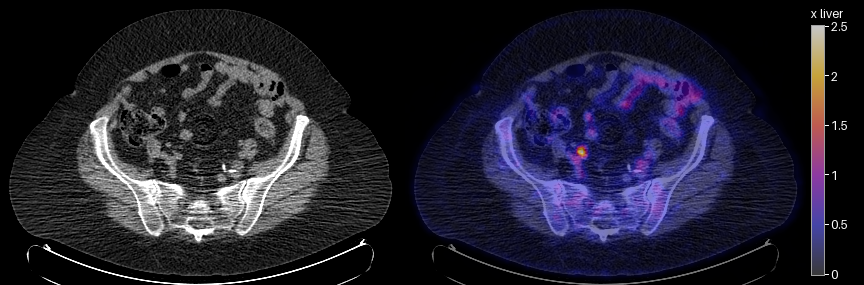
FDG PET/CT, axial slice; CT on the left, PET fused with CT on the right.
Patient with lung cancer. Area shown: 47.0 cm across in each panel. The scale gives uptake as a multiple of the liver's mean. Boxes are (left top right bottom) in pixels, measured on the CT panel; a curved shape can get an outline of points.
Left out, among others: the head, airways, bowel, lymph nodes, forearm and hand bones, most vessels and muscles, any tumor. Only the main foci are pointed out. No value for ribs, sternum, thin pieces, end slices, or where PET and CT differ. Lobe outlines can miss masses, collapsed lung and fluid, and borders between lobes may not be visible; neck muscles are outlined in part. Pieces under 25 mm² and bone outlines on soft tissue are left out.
Pelvis.
The left iliac artery is at (236 154 240 158). Right iliac artery: (161 152 167 158). Left iliac vein: (231 160 243 172). Right iliac vein at (165 157 174 165). The right deep back muscles are at (172 230 191 240). Left gluteus maximus, (258 190 311 229), mean uptake 0.2 times the liver's. The right gluteus maximus is at (105 202 139 229), mean uptake 0.3 times the liver's. The left gluteus medius is at outline 314,132 322,136 326,149 322,175 275,202 267,203 267,196 274,185 304,159, mean uptake 0.3 times the liver's. The right gluteus medius is at outline 82,152 131,194 135,201 133,207 93,188 83,180 78,167 78,156, mean uptake 0.3 times the liver's. Left iliacus outline 292,126 294,137 284,161 264,175 255,174 255,166 280,151: mean uptake 0.3 times the liver's. Left psoas (239 140 257 159): mean uptake 0.4 times the liver's. Right iliacus: outline 112,152 122,163 140,171 147,171 147,176 136,178 124,172 116,163. Right psoas, (146 140 161 159), mean uptake 0.4 times the liver's. The left ilium is at outline 299,115 305,116 308,121 301,134 296,159 267,190 260,213 249,230 244,234 238,233 238,225 246,209 242,197 246,182 251,178 269,175 284,162 292,146, mean uptake 0.6 times the liver's. Right ilium outline 101,117 107,118 106,144 114,164 134,180 155,181 153,199 162,223 158,235 153,235 146,229 138,213 133,192 97,156 90,125: mean uptake 0.5 times the liver's. Sacrum, (154 182 244 240), mean uptake 0.6 times the liver's.
There is increased uptake outside the named organs at (174 149 178 153) (peak above 2.5 times the liver's mean, the top of the scale).